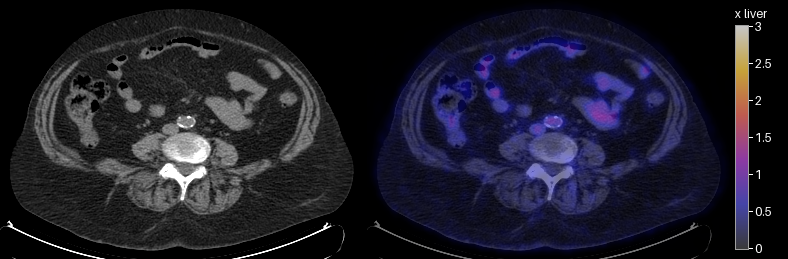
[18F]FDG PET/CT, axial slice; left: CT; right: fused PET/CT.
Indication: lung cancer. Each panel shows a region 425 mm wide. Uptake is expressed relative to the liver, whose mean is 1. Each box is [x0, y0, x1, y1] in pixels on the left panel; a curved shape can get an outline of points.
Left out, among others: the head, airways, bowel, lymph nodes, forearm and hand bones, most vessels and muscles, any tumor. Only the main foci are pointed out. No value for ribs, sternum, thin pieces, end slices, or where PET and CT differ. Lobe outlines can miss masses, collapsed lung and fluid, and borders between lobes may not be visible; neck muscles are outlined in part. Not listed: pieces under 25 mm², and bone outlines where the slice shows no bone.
Abdominal level.
Aorta at [183, 116, 193, 127]. The right common iliac artery is at [177, 117, 185, 125]. Inferior vena cava: [162, 124, 178, 133]. Left deep back muscles, [189, 177, 238, 212], mean uptake 0.3 times the liver's. Right deep back muscles [128, 175, 177, 209]: mean uptake 0.2 times the liver's. Left psoas, [215, 141, 236, 165], mean uptake 0.3 times the liver's. Right psoas [135, 134, 160, 159]: mean uptake 0.3 times the liver's. The vertebrae (parts of two levels) are at [175, 137, 209, 162] and [160, 163, 171, 174] and outline 172,169 183,177 187,177 196,171 200,171 202,174 200,177 193,178 187,184 182,199 182,188 179,182 173,177 163,176.